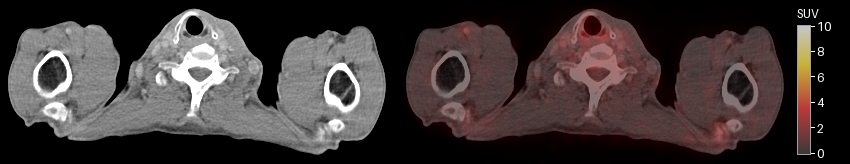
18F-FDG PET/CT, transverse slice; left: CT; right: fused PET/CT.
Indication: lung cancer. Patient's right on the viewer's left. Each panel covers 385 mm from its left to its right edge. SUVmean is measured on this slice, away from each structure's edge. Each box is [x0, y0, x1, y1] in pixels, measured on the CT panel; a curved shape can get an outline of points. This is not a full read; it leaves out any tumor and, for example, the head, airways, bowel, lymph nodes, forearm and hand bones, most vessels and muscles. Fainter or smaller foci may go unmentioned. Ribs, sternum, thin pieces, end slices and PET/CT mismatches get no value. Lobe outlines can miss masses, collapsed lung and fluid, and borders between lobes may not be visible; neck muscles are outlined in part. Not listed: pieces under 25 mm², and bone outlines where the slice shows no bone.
Level of the lower cervical spine.
| Structure | Location | Uptake |
|---|---|---|
| left thyroid lobe | [214, 35, 222, 44] | - |
| left deep back muscles (part) | [202, 93, 225, 120] | SUVmean 0.8 |
| right deep back muscles (part) | [160, 86, 185, 117] | SUVmean 0.7 |
| left clavicle | [316, 129, 322, 140] | - |
| left humerus | [324, 63, 360, 114] | SUVmean 0.2 |
| right humerus | [32, 50, 71, 101] | SUVmean 0.3 |
| left scapula | [325, 119, 344, 132] | - |
| right scapula | [42, 102, 67, 121] | - |
| vertebrae (parts of three levels) | [192, 44, 213, 54] and outline 188,52 199,61 211,60 216,55 222,69 238,69 238,72 229,72 221,82 211,83 202,92 193,115 188,115 192,109 191,86 176,79 170,68 159,66 166,61 181,64 and [157, 73, 165, 83] | SUVmean 1.1 |